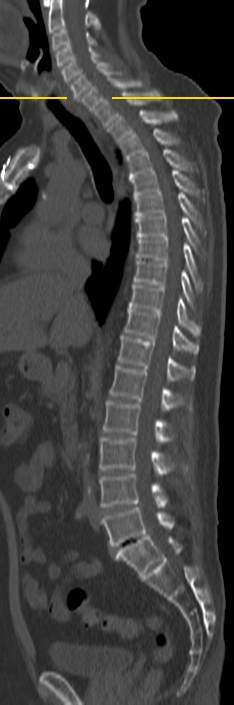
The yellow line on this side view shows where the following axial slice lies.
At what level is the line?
The line crosses the C7 vertebral body.
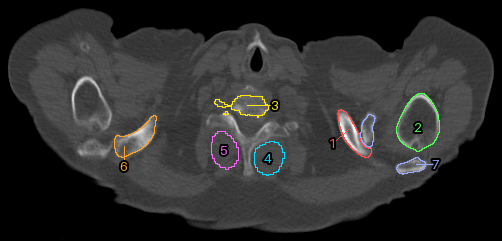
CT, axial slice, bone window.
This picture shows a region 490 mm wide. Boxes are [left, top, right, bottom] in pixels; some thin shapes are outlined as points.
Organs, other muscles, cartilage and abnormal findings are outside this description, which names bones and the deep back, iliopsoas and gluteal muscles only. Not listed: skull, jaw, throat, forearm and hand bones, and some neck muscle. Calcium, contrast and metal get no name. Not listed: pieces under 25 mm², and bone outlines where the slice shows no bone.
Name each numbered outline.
1: left clavicle
2: left humerus
3: C7 vertebra
4: left deep back muscles (part)
5: right deep back muscles (part)
6: right clavicle
7: left scapula
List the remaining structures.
Part of C6: [242, 85, 256, 90]
Part of T1: outline 222,113 233,116 246,138 251,138 266,122 282,125 288,135 272,135 255,144 250,152 253,172 245,175 242,145 232,134 232,128 206,124 209,115
Left 1st rib: [285, 122, 298, 128]
Right humerus: [71, 75, 111, 135]
Right scapula: [78, 134, 113, 158]